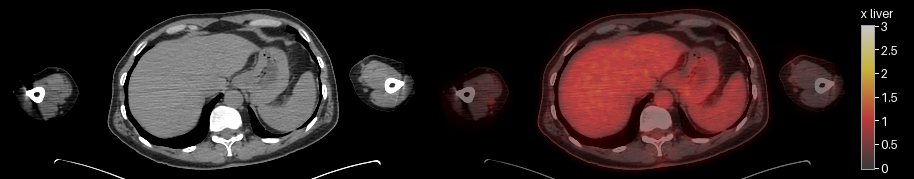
FDG PET/CT, axial view; left: CT; right: fused PET/CT.
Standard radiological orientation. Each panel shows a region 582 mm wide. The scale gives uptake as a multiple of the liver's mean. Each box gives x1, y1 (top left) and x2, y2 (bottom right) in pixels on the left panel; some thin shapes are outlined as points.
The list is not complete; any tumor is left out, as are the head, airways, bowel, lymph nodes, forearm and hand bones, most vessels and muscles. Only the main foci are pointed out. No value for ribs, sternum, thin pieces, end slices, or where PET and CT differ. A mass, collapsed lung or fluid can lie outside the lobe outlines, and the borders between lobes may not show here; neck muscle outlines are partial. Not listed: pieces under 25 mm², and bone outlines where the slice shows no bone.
Level of the lung bases and upper abdomen.
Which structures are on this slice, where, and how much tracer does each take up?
Liver x1=129 y1=34 x2=256 y2=137: mean uptake on this slice 1.0 times the whole liver's mean. Left lower lobe at outline 248,108 252,110 258,123 266,131 272,134 282,134 278,137 260,137 256,134 250,124 and x1=297 y1=39 x2=315 y2=61 and x1=300 y1=96 x2=320 y2=127. Right lower lobe outline 146,48 150,48 136,61 128,78 127,104 131,116 143,130 156,138 175,138 194,129 200,120 203,108 221,94 209,113 206,134 197,143 184,147 152,143 142,137 129,119 125,109 125,79 135,57: mean uptake 0.3 times the liver's. The left upper lobe is at x1=287 y1=27 x2=294 y2=32. The spleen is at x1=257 y1=72 x2=314 y2=130, mean uptake 0.8 times the liver's. The stomach is at x1=240 y1=49 x2=288 y2=105, mean uptake 0.8 times the liver's. Aorta, x1=224 y1=90 x2=243 y2=107, mean uptake 0.9 times the liver's. Inferior vena cava at x1=204 y1=87 x2=213 y2=94. Left deep back muscles x1=233 y1=140 x2=272 y2=157: mean uptake 0.3 times the liver's. Right deep back muscles, x1=191 y1=144 x2=225 y2=161, mean uptake 0.3 times the liver's. Left humerus x1=385 y1=78 x2=403 y2=93: mean uptake 0.1 times the liver's. Right humerus, x1=26 y1=87 x2=44 y2=102, mean uptake 0.1 times the liver's. Vertebra at x1=210 y1=106 x2=241 y2=131 and outline 240,134 242,135 242,138 235,140 230,145 231,154 228,154 226,146 223,143 212,139 214,137 229,140. Right ribs: x1=134 y1=42 x2=145 y2=55 and x1=121 y1=73 x2=125 y2=84 and x1=121 y1=106 x2=125 y2=119 and x1=140 y1=137 x2=151 y2=146 and x1=183 y1=146 x2=195 y2=151. The left ribs are at x1=300 y1=30 x2=309 y2=41 and x1=317 y1=58 x2=323 y2=68 and x1=322 y1=85 x2=326 y2=98 and x1=306 y1=118 x2=316 y2=130 and x1=262 y1=139 x2=278 y2=142.